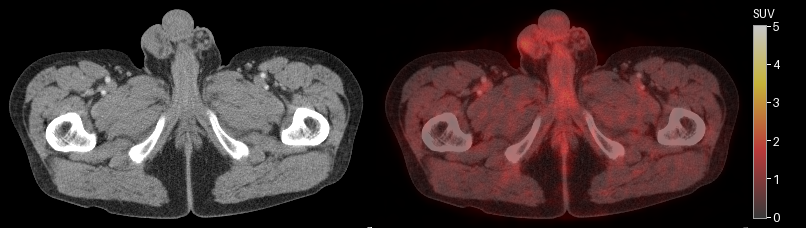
FDG PET/CT, axial view; left: CT; right: fused PET/CT.
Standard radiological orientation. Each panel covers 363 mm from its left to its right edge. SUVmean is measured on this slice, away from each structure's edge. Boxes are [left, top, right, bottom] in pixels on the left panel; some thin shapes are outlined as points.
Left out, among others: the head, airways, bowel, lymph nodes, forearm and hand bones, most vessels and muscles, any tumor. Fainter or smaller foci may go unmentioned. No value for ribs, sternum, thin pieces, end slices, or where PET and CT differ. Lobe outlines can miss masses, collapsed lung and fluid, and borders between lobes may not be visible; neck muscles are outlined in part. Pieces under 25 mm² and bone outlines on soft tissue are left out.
Pelvis.
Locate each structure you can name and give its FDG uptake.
| Structure | Location | Uptake |
|---|---|---|
| left gluteus maximus | [216, 153, 329, 201] | SUVmean 0.7 |
| right gluteus maximus | [48, 159, 164, 203] | SUVmean 0.7 |
| left inferior pubic (ischiopubic) ramus and ischium | outline 207,111 214,114 218,126 227,136 243,143 247,148 246,155 235,158 225,150 213,130 | SUVmean 0.7 |
| right inferior pubic (ischiopubic) ramus and ischium | outline 162,116 163,127 154,146 140,162 133,161 128,153 152,135 | SUVmean 0.7 |
| left femur | [281, 108, 329, 146] | SUVmean 0.6 |
| right femur | [45, 112, 95, 152] | SUVmean 0.5 |